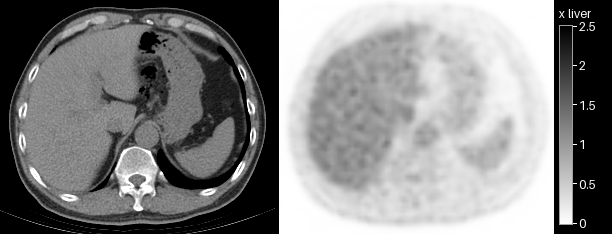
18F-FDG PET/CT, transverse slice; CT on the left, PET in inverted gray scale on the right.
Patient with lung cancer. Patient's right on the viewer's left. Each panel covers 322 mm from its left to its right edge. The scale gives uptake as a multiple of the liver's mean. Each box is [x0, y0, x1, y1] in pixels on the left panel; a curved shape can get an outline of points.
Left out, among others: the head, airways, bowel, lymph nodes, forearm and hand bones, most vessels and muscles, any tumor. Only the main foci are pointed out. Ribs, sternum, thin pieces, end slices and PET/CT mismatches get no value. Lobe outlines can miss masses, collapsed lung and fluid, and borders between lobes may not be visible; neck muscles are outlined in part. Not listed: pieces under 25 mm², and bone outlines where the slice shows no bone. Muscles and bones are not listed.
Lower chest and upper abdomen.
| Structure | Location | Uptake |
|---|---|---|
| liver | [25, 24, 148, 191] | here 1.0 times the whole liver's mean |
| left lower lobe | outline 248,114 248,143 239,163 229,177 221,183 209,187 181,187 169,181 158,163 159,151 162,152 165,159 173,168 179,171 185,178 191,180 217,178 230,170 240,158 246,138 248,137 248,118 246,117 and [233, 68, 244, 99] | - |
| right lower lobe | [98, 178, 107, 188] | - |
| left upper lobe | [219, 48, 232, 62] | - |
| spleen | [175, 118, 234, 177] | mean uptake 0.7 times the liver's |
| stomach | [137, 30, 203, 142] | mean uptake 0.6 times the liver's |
| aorta | [135, 124, 158, 147] | mean uptake 0.9 times the liver's |
| inferior vena cava | [107, 120, 121, 131] | - |